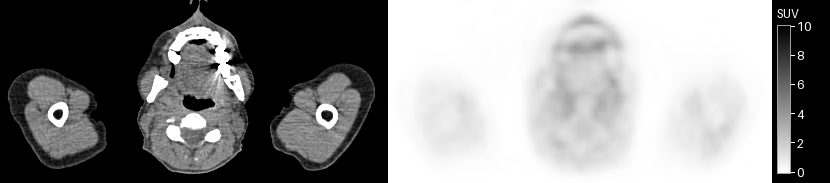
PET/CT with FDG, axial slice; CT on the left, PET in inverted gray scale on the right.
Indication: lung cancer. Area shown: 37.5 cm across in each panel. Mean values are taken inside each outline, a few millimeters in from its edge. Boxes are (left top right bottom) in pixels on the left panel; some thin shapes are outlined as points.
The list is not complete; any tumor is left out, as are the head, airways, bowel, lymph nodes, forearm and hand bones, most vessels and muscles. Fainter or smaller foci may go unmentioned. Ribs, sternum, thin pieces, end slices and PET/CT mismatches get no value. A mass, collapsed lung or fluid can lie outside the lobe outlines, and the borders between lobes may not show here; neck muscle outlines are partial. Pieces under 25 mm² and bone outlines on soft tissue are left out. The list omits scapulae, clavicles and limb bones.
Level of the middle cervical spine.
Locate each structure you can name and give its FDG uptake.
Outlined structures:
Cervical vertebrae (parts of two levels): (180 113 205 128) and (166 127 182 141) and (206 130 219 135) and (206 136 219 141); mean SUV 1.9
There is a focus of increased uptake at the level of the middle of the neck, over 4 cm in front of the spine, near the midline (SUV up to 4.0 here), at (180 40 218 53). A focus of increased uptake lies at the level of the middle of the neck, over 4 cm in front of the spine, near the midline, at (190 19 207 22); SUV up to 3.3 here.